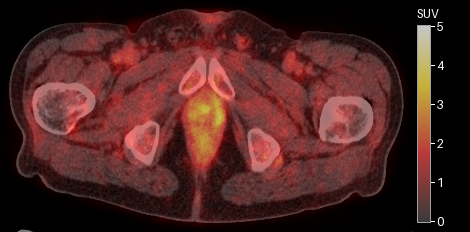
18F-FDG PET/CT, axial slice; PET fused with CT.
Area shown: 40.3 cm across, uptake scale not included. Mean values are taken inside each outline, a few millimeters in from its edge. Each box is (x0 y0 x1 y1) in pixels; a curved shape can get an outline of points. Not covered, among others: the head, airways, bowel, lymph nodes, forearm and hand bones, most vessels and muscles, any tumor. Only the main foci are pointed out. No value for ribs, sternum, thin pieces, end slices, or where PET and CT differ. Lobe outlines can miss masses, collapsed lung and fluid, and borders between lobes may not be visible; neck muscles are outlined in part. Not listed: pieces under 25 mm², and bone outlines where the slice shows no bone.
Pelvis.
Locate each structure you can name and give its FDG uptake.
Left gluteus maximus, (224 150 367 203), SUVmean 0.7. The right gluteus maximus is at (34 134 175 195), SUVmean 0.7. The left iliopsoas is at (313 84 329 98). Right iliopsoas, (84 62 109 86), SUVmean 1.0. Left ischium (247 128 278 170): SUVmean 1.5. Left pubic bone (208 57 234 104): SUVmean 1.7. The right ischium is at (125 120 158 164), SUVmean 1.4. The right pubic bone is at (179 57 204 96), SUVmean 1.8. Left femur (320 96 373 143): SUVmean 0.9. Right femur (31 82 95 134): SUVmean 0.9.